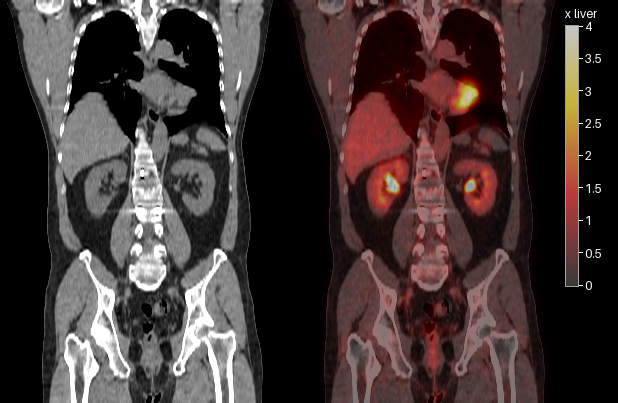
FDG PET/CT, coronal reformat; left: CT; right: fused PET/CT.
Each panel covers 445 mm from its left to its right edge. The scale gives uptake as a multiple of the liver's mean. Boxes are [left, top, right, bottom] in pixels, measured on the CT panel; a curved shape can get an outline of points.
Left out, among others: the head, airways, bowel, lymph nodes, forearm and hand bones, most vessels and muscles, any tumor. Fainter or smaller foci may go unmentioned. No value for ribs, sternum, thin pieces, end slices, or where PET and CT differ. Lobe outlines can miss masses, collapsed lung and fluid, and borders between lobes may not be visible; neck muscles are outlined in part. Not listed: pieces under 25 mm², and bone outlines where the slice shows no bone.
The plane lies in the middle of the trunk.
On this slice:
Right adrenal gland: [121, 150, 126, 155]
Left kidney: [171, 159, 215, 215]; mean uptake 1.2 times the liver's
Right kidney: [84, 159, 127, 215]; mean uptake 1.3 times the liver's
Liver: [62, 94, 127, 183]; mean uptake on this slice 1.1 times the whole liver's mean
Left lower lobe: [165, 78, 225, 133] and [169, 69, 174, 77]; mean uptake 0.2 times the liver's
Right lower lobe: [69, 56, 141, 140]; mean uptake 0.4 times the liver's
Left upper lobe: [158, 9, 218, 80]; mean uptake 0.2 times the liver's
Right upper lobe: [75, 12, 139, 68]; mean uptake 0.3 times the liver's
Pancreas: [197, 150, 207, 155]
Spleen: [196, 128, 225, 149]
Stomach: [172, 134, 188, 143]
Myocardium: [173, 87, 193, 111]; peak uptake 3.8 times the liver's mean
Left atrium: [141, 75, 172, 102]; mean uptake 0.9 times the liver's
Aorta: [152, 122, 167, 158] and [156, 41, 173, 58]; mean uptake 0.7 times the liver's
Portal and splenic vein: [192, 144, 198, 149]
Pulmonary artery: [169, 56, 180, 61]
Left gluteus medius: [216, 262, 242, 327]; mean uptake 0.3 times the liver's
Right gluteus medius: [56, 259, 86, 340]; mean uptake 0.3 times the liver's
Left gluteus minimus: [205, 281, 226, 330]; mean uptake 0.3 times the liver's
Right gluteus minimus: [73, 287, 97, 333]; mean uptake 0.4 times the liver's
Left psoas: [164, 194, 188, 261]; mean uptake 0.3 times the liver's
Left iliopsoas: [185, 262, 210, 286]; mean uptake 0.2 times the liver's
Right psoas: [112, 194, 131, 261]; mean uptake 0.3 times the liver's
Right iliacus: [92, 259, 113, 286]; mean uptake 0.3 times the liver's
Left ilium, acetabulum and ischium: outline 214,250 222,250 226,258 223,259 210,280 207,281 204,291 204,308 207,315 212,319 212,324 211,327 208,327 207,324 206,327 199,328 199,346 195,346 188,358 185,359 182,374 174,374 173,362 179,358 189,315 186,291 190,291 191,287 199,284 202,278 211,271; mean uptake 0.4 times the liver's
Right ilium, acetabulum and ischium: outline 84,250 88,250 90,253 91,268 99,283 103,284 104,287 108,287 109,291 113,291 110,318 121,358 127,362 130,369 127,377 120,377 119,374 114,374 110,368 108,353 103,346 99,346 93,336 91,328 98,311 98,291 87,271 85,262 80,258 80,253 83,253; mean uptake 0.4 times the liver's
Sacrum: [129, 262, 165, 290]; mean uptake 0.6 times the liver's
Right clavicle: [88, 0, 95, 2]
Left femur: [196, 325, 235, 402]; mean uptake 0.2 times the liver's
Right femur: [65, 334, 97, 402] and [92, 337, 94, 340]; mean uptake 0.3 times the liver's
Left humerus: [230, 0, 238, 2]
Right humerus: [37, 0, 64, 15]; mean uptake 0.1 times the liver's
Left scapula: [238, 75, 240, 86]
Right scapula: [73, 0, 80, 5] and [47, 81, 48, 93]
Vertebrae (parts of 12 levels): [136, 0, 141, 2] and [150, 0, 155, 2] and [121, 0, 140, 11] and [150, 0, 168, 8] and [135, 9, 157, 27] and [142, 28, 155, 43] and [145, 44, 151, 49] and [136, 137, 151, 152] and [133, 153, 155, 165] and [132, 166, 160, 183] and [133, 184, 162, 202] and [135, 203, 161, 221] and [135, 225, 142, 236] and [155, 225, 163, 236] and [131, 244, 166, 261]; mean uptake 0.7 times the liver's
Right ribs: [122, 9, 132, 15] and [92, 12, 101, 21] and [80, 25, 84, 33] and [74, 37, 78, 46] and [71, 53, 75, 61] and [69, 66, 72, 77] and [67, 84, 70, 96] and [64, 103, 68, 111] and [60, 125, 63, 136] and [58, 153, 61, 161]
Left ribs: [159, 9, 165, 15] and [199, 12, 206, 18] and [213, 22, 217, 30] and [216, 34, 221, 43] and [219, 47, 222, 55] and [219, 62, 223, 71] and [219, 81, 223, 90] and [221, 100, 224, 111] and [226, 125, 229, 133] and [230, 153, 232, 161]
On PET there is increased uptake at [182, 178, 193, 193], in or next to the left kidney (peak above 4 times the liver's mean, the top of the scale). Increased uptake in or close to the right kidney lies at [98, 197, 101, 202] and [103, 172, 117, 193]; brightest of these: peak above 4 times the liver's mean, the top of the scale.